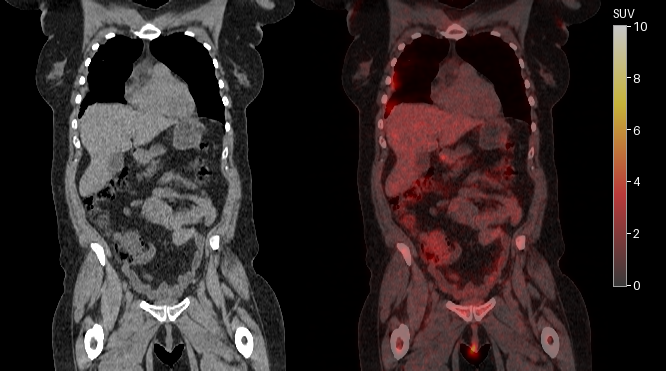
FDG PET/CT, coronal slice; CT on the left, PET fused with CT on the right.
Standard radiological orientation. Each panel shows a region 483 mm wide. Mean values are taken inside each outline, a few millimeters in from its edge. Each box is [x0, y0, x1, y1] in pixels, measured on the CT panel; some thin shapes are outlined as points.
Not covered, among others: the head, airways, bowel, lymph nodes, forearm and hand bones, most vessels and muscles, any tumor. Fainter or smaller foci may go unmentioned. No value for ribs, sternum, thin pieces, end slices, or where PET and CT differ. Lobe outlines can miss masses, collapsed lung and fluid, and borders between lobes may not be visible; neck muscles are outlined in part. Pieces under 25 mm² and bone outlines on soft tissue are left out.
The plane lies in the front part of the trunk.
[{"structure": "bladder", "location": "[154, 296, 177, 304]", "uptake": "SUV up to 2.5 here"}, {"structure": "gallbladder", "location": "[109, 152, 122, 173]", "uptake": "mean SUV 1.3, below the liver"}, {"structure": "liver", "location": "[79, 105, 176, 196]", "uptake": "mean SUV 2.1"}, {"structure": "lower lobe of the left lung", "location": "[201, 112, 223, 121]"}, {"structure": "lower lobe of the right lung", "location": "[83, 96, 125, 104]"}, {"structure": "middle lobe of the right lung", "location": "[86, 62, 130, 96]", "uptake": "mean SUV 0.5, well below the liver"}, {"structure": "upper lobe of the left lung", "location": "[150, 34, 223, 115]", "uptake": "mean SUV 0.3, well below the liver"}, {"structure": "upper lobe of the right lung", "location": "[91, 36, 141, 68]", "uptake": "mean SUV 0.4, well below the liver"}, {"structure": "pancreas", "location": "[144, 159, 159, 175]"}, {"structure": "stomach with its contents", "location": "[172, 118, 204, 149] and [134, 144, 164, 162]", "uptake": "mean SUV 1.0, below the liver"}, {"structure": "heart muscle", "location": "outline 171,81 184,82 188,86 195,103 195,108 190,115 174,115 164,108 160,100 161,90 167,82", "uptake": "mean SUV 1.1, below the liver"}, {"structure": "right atrium", "location": "[125, 73, 136, 98]"}, {"structure": "left ventricle", "location": "[169, 86, 192, 113]", "uptake": "mean SUV 1.2, below the liver"}, {"structure": "right ventricle", "location": "[134, 66, 174, 115]", "uptake": "mean SUV 1.2, below the liver"}, {"structure": "left external iliac or femoral artery", "location": "[199, 281, 204, 289]"}, {"structure": "right external iliac or femoral artery", "location": "[123, 281, 127, 289]"}, {"structure": "left femoral vein", "location": "[197, 287, 206, 303]"}, {"structure": "right external iliac or femoral vein", "location": "[126, 290, 131, 304]"}, {"structure": "pulmonary artery", "location": "[157, 64, 165, 66]"}, {"structure": "right gluteus medius", "location": "[74, 264, 89, 304]", "uptake": "mean SUV 0.8"}, {"structure": "right gluteus minimus", "location": "[93, 257, 99, 282]"}, {"structure": "left iliopsoas muscle", "location": "[205, 257, 215, 303]", "uptake": "mean SUV 0.9"}, {"structure": "right iliopsoas muscle", "location": "[102, 264, 122, 333]", "uptake": "mean SUV 1.0"}, {"structure": "left pubis", "location": "[167, 298, 189, 321]", "uptake": "mean SUV 2.6"}, {"structure": "left iliac bone", "location": "[210, 234, 218, 248]"}, {"structure": "right pubis", "location": "[140, 302, 165, 321]", "uptake": "mean SUV 2.6"}, {"structure": "right iliac bone", "location": "[91, 244, 104, 265]", "uptake": "mean SUV 2.2"}, {"structure": "left femur", "location": "[235, 326, 252, 357]", "uptake": "mean SUV 1.0"}, {"structure": "right femur", "location": "[84, 324, 102, 359]", "uptake": "mean SUV 1.4"}, {"structure": "sternum", "location": "[138, 22, 159, 38]"}, {"structure": "right ribs", "location": "[106, 34, 113, 38] and [92, 45, 97, 50] and [85, 58, 89, 66] and [79, 77, 83, 83] and [76, 96, 80, 102] and [72, 120, 75, 126] and [73, 137, 78, 147]"}, {"structure": "left ribs", "location": "[185, 32, 192, 36] and [204, 43, 209, 50] and [212, 60, 217, 66] and [219, 81, 223, 87] and [223, 97, 227, 106] and [226, 122, 228, 130] and [223, 148, 226, 156]"}]
A focus of increased uptake lies in the region below the hip bones, left of the midline, at [163, 345, 168, 353]; SUV up to 5.4 here. Focal uptake in the chest, right of the midline, next to the middle lobe of the right lung and a right rib, at [84, 73, 90, 87]: SUV up to 3.9 here.